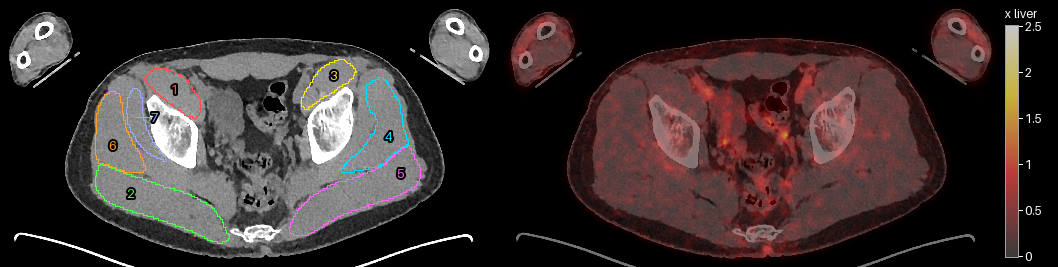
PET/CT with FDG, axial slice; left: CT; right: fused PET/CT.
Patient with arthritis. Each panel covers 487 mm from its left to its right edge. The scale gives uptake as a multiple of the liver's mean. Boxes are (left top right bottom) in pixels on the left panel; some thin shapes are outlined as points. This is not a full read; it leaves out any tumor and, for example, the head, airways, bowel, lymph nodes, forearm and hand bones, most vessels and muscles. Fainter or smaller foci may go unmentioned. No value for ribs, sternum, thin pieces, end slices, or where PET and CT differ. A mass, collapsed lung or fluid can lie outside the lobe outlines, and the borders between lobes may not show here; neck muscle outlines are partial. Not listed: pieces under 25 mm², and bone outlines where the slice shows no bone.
Pelvic level.
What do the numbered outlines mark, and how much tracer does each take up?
1: right iliopsoas, mean uptake 0.3 times the liver's
2: right gluteus maximus, mean uptake 0.2 times the liver's
3: left iliopsoas, mean uptake 0.3 times the liver's
4: left gluteus medius, mean uptake 0.3 times the liver's
5: left gluteus maximus, mean uptake 0.2 times the liver's
6: right gluteus medius, mean uptake 0.3 times the liver's
7: right gluteus minimus, mean uptake 0.3 times the liver's
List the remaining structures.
Left external iliac artery: (300 74 309 86)
Right external iliac artery: (190 77 202 87)
Left external iliac vein: (293 84 305 103)
Right external iliac vein: (198 85 212 99)
Left gluteus minimus: (344 84 369 155); mean uptake 0.3 times the liver's
Left ilium and acetabulum: (307 87 353 164); mean uptake 0.3 times the liver's
Right ilium and acetabulum: (147 95 197 168); mean uptake 0.3 times the liver's
Coccyx or lowest sacrum: (233 225 278 241); mean uptake 0.2 times the liver's